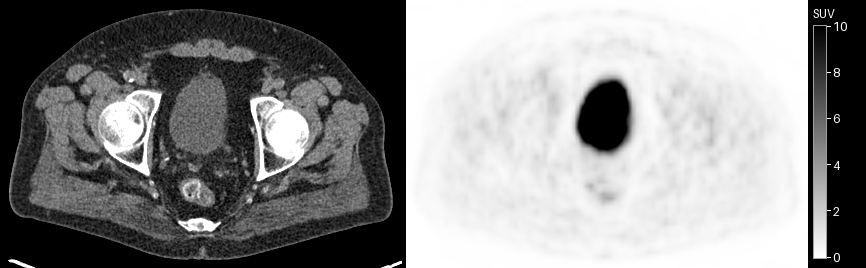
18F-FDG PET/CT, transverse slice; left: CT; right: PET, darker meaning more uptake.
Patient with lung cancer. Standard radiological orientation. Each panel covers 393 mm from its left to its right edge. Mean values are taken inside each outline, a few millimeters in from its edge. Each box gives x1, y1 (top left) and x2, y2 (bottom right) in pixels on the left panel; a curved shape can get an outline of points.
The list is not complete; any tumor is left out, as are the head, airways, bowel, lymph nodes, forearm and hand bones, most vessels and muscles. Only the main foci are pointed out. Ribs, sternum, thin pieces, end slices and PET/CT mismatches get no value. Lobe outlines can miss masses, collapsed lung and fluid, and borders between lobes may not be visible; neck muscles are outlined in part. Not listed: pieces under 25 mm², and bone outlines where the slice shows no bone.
Pelvic level.
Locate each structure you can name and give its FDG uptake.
Urinary bladder, x1=170 y1=73 x2=226 y2=153, peak over SUV 10, where the scale ends. Left external iliac or femoral artery at x1=274 y1=79 x2=285 y2=88. Right external iliac or femoral artery: x1=123 y1=69 x2=134 y2=81. Left external iliac or femoral vein: x1=262 y1=79 x2=273 y2=93. Right external iliac or femoral vein at x1=134 y1=72 x2=147 y2=85. Left gluteus maximus x1=228 y1=174 x2=367 y2=236: SUVmean about 0.7. Right gluteus maximus, x1=32 y1=165 x2=173 y2=238, SUVmean about 0.7. Left gluteus medius x1=311 y1=129 x2=354 y2=185: SUVmean about 0.9. Right gluteus medius, x1=46 y1=114 x2=79 y2=168, SUVmean about 1.1. Left gluteus minimus outline 334,119 338,120 339,128 327,155 308,170 302,170 303,162: SUVmean about 1.1. The right gluteus minimus is at x1=72 y1=125 x2=102 y2=158, SUVmean about 0.9. Left iliopsoas, x1=289 y1=82 x2=322 y2=105, SUVmean about 1.0. Right iliopsoas x1=86 y1=72 x2=120 y2=95: SUVmean about 0.9. The left ilium and acetabulum are at x1=251 y1=97 x2=304 y2=181, SUVmean about 1.0. The right ilium and acetabulum are at x1=106 y1=91 x2=161 y2=175, SUVmean about 1.1. Sacrum, x1=178 y1=219 x2=217 y2=230, SUVmean about 0.6. Left femur, x1=265 y1=108 x2=309 y2=151, SUVmean about 1.1. The right femur is at x1=97 y1=101 x2=143 y2=146, SUVmean about 0.8.